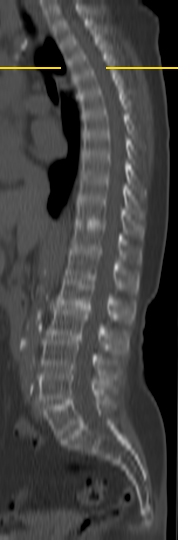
The yellow line on this side view shows where the following axial slice lies.
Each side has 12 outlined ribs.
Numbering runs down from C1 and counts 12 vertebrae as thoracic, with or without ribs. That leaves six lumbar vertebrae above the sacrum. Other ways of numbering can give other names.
The slice is at T4.
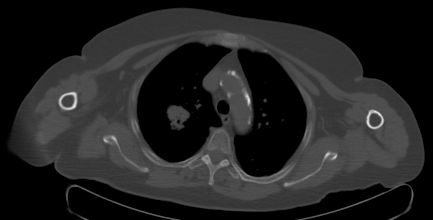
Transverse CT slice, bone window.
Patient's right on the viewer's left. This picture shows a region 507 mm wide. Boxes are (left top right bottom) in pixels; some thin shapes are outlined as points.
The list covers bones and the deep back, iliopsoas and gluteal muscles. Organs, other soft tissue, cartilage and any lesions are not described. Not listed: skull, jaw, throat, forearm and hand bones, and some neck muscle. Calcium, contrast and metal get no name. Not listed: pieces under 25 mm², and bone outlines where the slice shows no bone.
T4 vertebra at (207 129 229 153) and (202 159 228 184). The part of T5 is at (189 161 200 168) and (229 170 237 177) and (220 160 228 164) and (202 155 209 160). The left 3rd rib is at (298 84 314 107). Left 4th rib at (302 115 314 147). Left 5th rib at outline 230,153 244,173 256,178 269,177 284,169 293,159 297,161 282,177 271,182 258,183 243,179 238,174 229,158. Right 3rd rib at (132 76 143 101). Right 4th rib at (132 119 138 136). Right 5th rib: outline 142,148 148,149 159,159 171,164 188,160 201,151 203,153 189,165 166,166 155,163 143,152. Sternum: (219 33 241 46). Left humerus: (366 109 383 128). Right humerus at (58 91 77 110). Left scapula: outline 328,151 336,153 334,159 325,160 320,168 310,176 287,186 284,184 285,182 300,179 315,171 320,166. Right scapula at outline 109,134 112,134 115,137 121,152 128,159 139,166 146,167 147,170 143,171 129,162 122,155 118,147 114,143 105,142 104,137. The left deep back muscles are at (216 170 238 187). Right deep back muscles at (184 166 208 181).